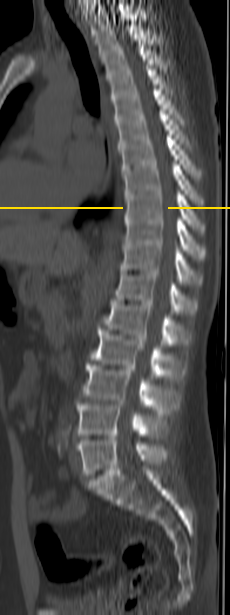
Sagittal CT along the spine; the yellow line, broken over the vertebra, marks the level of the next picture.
The line crosses the T9 vertebral body.
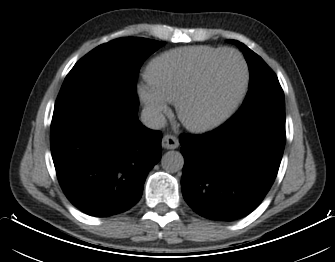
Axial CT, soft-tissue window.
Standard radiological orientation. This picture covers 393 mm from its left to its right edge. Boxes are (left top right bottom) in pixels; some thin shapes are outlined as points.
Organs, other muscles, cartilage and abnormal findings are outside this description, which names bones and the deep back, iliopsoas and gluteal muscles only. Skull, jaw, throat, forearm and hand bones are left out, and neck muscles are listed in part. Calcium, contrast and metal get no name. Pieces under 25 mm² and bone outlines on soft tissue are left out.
[{"structure": "T9 vertebra", "location": "(145 172 178 208) and (143 212 177 226)"}, {"structure": "left 6th rib", "location": "(278 73 287 93)"}, {"structure": "left 7th rib", "location": "(285 118 292 141)"}, {"structure": "left 8th rib", "location": "(277 157 286 182)"}, {"structure": "left 9th rib", "location": "outline 265,201 269,201 264,210 251,222 240,228 229,228 246,218"}, {"structure": "right 6th rib", "location": "(62 57 76 76)"}, {"structure": "right 7th rib", "location": "(45 101 53 126)"}, {"structure": "right 8th rib", "location": "(45 153 55 180)"}, {"structure": "right 9th rib", "location": "(70 208 100 224)"}, {"structure": "sternum", "location": "(171 29 190 41)"}, {"structure": "left deep back muscles", "location": "(166 223 210 240)"}, {"structure": "right deep back muscles", "location": "(112 221 157 238)"}]